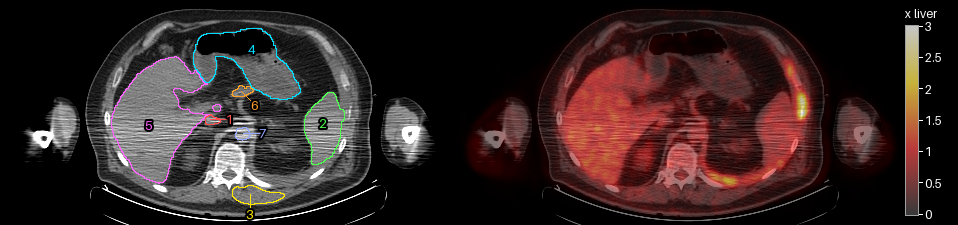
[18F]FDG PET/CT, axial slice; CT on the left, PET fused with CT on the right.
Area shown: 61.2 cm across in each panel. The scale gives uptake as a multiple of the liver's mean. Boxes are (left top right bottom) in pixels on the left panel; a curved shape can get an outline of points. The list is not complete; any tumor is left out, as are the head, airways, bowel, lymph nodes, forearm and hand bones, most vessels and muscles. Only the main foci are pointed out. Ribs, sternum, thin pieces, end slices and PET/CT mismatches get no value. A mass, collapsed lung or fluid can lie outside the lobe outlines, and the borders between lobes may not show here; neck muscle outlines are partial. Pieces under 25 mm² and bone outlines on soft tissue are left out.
Abdominal level.
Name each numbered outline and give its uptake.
1: inferior vena cava
2: spleen, mean uptake 0.8 times the liver's
3: left deep back muscles, mean uptake 0.4 times the liver's
4: stomach, mean uptake 0.2 times the liver's
5: liver, here 1.1 times the whole liver's mean
6: pancreas
7: aorta, mean uptake 0.8 times the liver's
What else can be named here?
Left adrenal gland: (265 118 276 126)
Right adrenal gland: (200 127 211 129)
Gallbladder: (174 89 182 94)
Right kidney: (189 153 196 158)
Portal and splenic vein: (190 102 211 112)
Right deep back muscles: (179 185 225 201); mean uptake 0.4 times the liver's
Left humerus: (402 126 418 143); mean uptake 0.3 times the liver's
Right humerus: (33 130 53 147)
Vertebra: (212 143 244 188); mean uptake 0.8 times the liver's
Right ribs: (113 70 120 85) and (105 112 109 124) and (118 152 126 165) and (205 171 212 181) and (153 185 166 191)
Left ribs: (344 83 349 87) and (339 139 345 151) and (311 169 323 178) and (246 169 270 186)
There is increased uptake at (346 95 353 117) (peak above 3 times the liver's mean, the top of the scale).